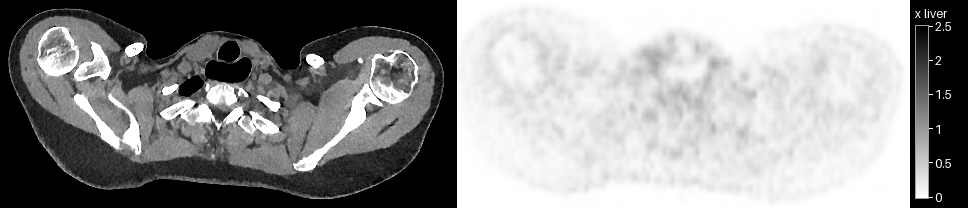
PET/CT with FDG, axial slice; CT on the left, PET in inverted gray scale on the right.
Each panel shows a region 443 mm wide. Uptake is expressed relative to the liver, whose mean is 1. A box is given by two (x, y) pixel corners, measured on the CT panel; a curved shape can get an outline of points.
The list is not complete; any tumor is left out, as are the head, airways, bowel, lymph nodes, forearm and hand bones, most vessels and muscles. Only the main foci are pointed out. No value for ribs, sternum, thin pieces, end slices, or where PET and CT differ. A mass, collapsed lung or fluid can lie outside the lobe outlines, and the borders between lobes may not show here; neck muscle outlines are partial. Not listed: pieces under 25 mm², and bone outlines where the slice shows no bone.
Lower neck and top of the chest.
| Structure | Location | Uptake |
|---|---|---|
| left upper lobe | (252, 93)-(261, 104) | - |
| right upper lobe | (175, 77)-(203, 98) | - |
| left thyroid lobe | (239, 44)-(249, 55) | - |
| left deep back muscles | (222, 126)-(250, 156) | mean uptake 0.3 times the liver's |
| right deep back muscles | (180, 123)-(211, 148) | mean uptake 0.3 times the liver's |
| left clavicle | (304, 53)-(321, 66) | - |
| right clavicle | (127, 40)-(145, 55) | - |
| left humerus | (370, 50)-(417, 102) | mean uptake 0.1 times the liver's |
| right humerus | (37, 25)-(79, 76) | mean uptake 0.1 times the liver's |
| left scapula | outline (367, 82) (375, 95) (383, 100) (383, 106) (373, 104) (368, 107) (361, 124) (333, 145) (309, 170) (301, 172) (299, 163) (344, 129) (352, 113) (353, 100) | mean uptake 0.2 times the liver's |
| right scapula | (75, 93)-(137, 156) and (72, 39)-(109, 81) | mean uptake 0.3 times the liver's |
| vertebrae (parts of two levels) | (206, 85)-(237, 106) and outline (209, 103) (209, 112) (216, 123) (222, 123) (233, 110) (238, 110) (252, 123) (254, 130) (247, 132) (230, 121) (215, 142) (206, 122) (187, 121) (186, 118) (190, 111) (199, 110) | mean uptake 0.6 times the liver's |
| right ribs | (163, 85)-(177, 94) and (160, 101)-(194, 117) | - |
| left ribs | (239, 89)-(279, 110) and (250, 112)-(279, 133) | - |